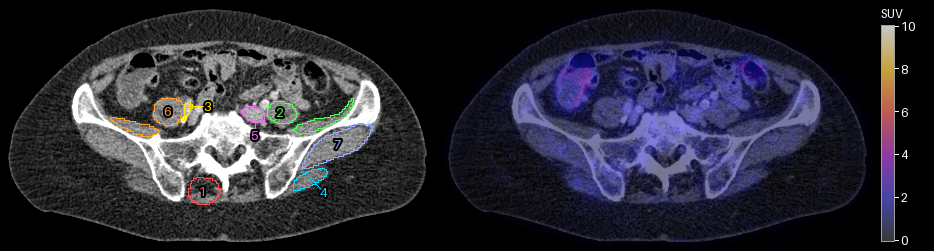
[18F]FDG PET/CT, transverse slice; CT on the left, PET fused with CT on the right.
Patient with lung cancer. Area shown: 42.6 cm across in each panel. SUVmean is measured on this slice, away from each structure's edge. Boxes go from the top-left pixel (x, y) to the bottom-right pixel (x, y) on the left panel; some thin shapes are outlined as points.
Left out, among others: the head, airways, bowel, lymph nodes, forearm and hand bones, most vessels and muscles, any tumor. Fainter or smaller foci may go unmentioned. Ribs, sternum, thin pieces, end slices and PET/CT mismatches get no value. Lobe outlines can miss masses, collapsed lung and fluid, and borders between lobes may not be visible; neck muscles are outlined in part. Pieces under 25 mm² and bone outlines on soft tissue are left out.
Pelvic level.
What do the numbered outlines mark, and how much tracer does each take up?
1: right paraspinal muscles, mean SUV 0.6
2: left psoas and iliacus, mean SUV 1.1
3: right iliac artery
4: left gluteus maximus, mean SUV 1.1
5: left iliac vein, mean SUV 2.0
6: right psoas and iliacus, mean SUV 1.0
7: left gluteus medius, mean SUV 0.8
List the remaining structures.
Left iliac artery: (270, 91) to (278, 99)
Right iliac vein: (188, 112) to (196, 125)
Left paraspinal muscles: (231, 177) to (260, 202); mean SUV 0.6
Right gluteus maximus: (120, 171) to (155, 194); mean SUV 1.4
Right gluteus medius: (80, 124) to (149, 171); mean SUV 1.1
Left iliac bone: outline (364, 78) (377, 88) (380, 98) (377, 117) (370, 123) (334, 127) (316, 137) (287, 187) (280, 194) (267, 197) (267, 172) (288, 153) (294, 137) (317, 134) (346, 117) (356, 102); mean SUV 1.1
Right iliac bone: outline (82, 83) (89, 84) (96, 107) (111, 123) (147, 140) (156, 135) (156, 150) (164, 162) (183, 177) (184, 193) (180, 200) (170, 199) (162, 193) (138, 143) (99, 123) (74, 119) (73, 98); mean SUV 1.3
Sacrum: (156, 114) to (292, 191); mean SUV 1.4